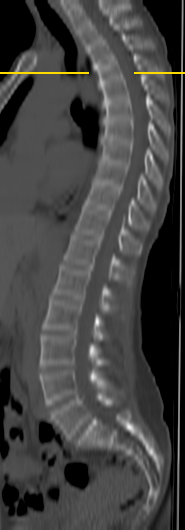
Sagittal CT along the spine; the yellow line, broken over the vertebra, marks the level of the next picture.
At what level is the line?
Level: T4.
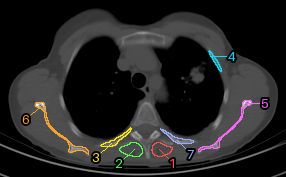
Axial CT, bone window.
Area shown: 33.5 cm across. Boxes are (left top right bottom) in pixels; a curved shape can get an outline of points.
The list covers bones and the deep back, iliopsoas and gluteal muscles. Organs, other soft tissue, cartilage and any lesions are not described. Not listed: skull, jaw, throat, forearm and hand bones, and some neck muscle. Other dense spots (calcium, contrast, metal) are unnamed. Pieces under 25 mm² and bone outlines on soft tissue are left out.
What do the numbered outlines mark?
1: left deep back muscles
2: right deep back muscles
3: right 5th rib
4: left 2nd rib
5: left scapula
6: right scapula
7: left 5th rib
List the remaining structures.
T4 vertebra: (134 102 157 125) and (131 133 159 157)
Part of T5: (162 139 172 145) and (150 130 158 137) and (132 131 140 136)
Left 3rd rib: (223 90 227 103)
Left 4th rib: (213 115 221 129)
Right 2nd rib: (66 37 83 72)
Right 3rd rib: (60 96 64 109)
Right 4th rib: (69 123 80 136)
Sternum: (121 31 165 46)